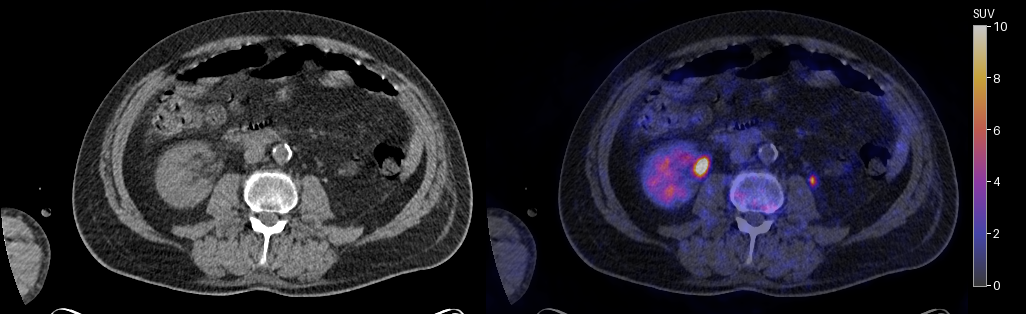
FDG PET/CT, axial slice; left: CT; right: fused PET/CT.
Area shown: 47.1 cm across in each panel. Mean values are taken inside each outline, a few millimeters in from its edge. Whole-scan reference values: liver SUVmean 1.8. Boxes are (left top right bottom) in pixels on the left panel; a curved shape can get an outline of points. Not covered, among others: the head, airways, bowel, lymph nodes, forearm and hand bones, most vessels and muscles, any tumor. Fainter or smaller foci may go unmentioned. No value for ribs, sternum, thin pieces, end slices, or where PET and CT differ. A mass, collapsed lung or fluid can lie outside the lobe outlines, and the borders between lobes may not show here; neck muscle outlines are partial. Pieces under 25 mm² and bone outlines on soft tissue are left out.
Abdominal level.
The right kidney is at (155 141 210 207), mean SUV 3.3, above the liver. Aorta (272 143 291 162): mean SUV 0.9, below the liver. IVC (244 146 263 162): mean SUV 1.3, below the liver. The left paraspinal muscles are at (271 234 331 279), mean SUV 0.8. The right paraspinal muscles are at (195 231 260 274), mean SUV 0.6. Left psoas muscle, (300 177 328 222), mean SUV 0.8. Right psoas muscle (208 174 239 217): mean SUV 0.9. The vertebra is at (244 173 297 213) and outline 250,219 258,220 267,228 284,222 280,232 269,236 264,262 261,262 261,259 264,253 265,237 263,233 253,229, mean SUV 2.0.
On PET there is increased uptake at (172 157 185 176), (178 183 190 199) and (206 155 224 177), in or next to the right kidney (highest among them: peak above the display maximum of SUV 10).
Further areas of uptake in the abdomen or pelvis: (324 175 329 185); SUV up to 7.7 here.